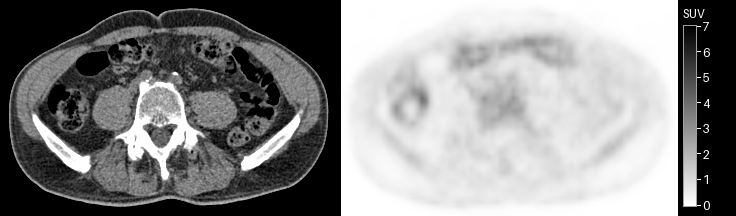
PET/CT with FDG, axial slice; left: CT; right: PET, darker meaning more uptake.
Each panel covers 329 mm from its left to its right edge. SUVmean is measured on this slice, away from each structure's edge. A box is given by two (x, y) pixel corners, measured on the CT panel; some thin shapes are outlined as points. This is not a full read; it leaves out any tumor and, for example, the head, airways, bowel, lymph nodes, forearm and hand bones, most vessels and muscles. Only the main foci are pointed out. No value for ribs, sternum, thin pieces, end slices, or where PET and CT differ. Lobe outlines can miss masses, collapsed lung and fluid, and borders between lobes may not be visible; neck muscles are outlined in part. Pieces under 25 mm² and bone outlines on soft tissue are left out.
Lower abdomen, at the iliac crests.
On this slice:
- Left common iliac artery: (172, 72)-(181, 83)
- Right iliac artery: (141, 71)-(151, 80)
- Right iliac vein: (132, 81)-(137, 88)
- Left deep back muscles: (172, 147)-(231, 193); SUVmean 0.8
- Right deep back muscles: (96, 149)-(158, 194); SUVmean 0.8
- Left psoas: (190, 92)-(234, 126); SUVmean 0.7
- Right psoas: (93, 87)-(131, 130); SUVmean 0.7
- Left ilium: outline (299, 111) (300, 120) (291, 136) (258, 165) (242, 170) (244, 158) (268, 143); SUVmean 1.4
- Right ilium: outline (31, 114) (37, 115) (68, 149) (87, 157) (89, 168) (84, 173) (71, 168) (51, 150); SUVmean 1.3
- Vertebrae (parts of two levels): (116, 83)-(200, 167) and (128, 138)-(139, 158) and (161, 165)-(169, 176); SUVmean 2.1